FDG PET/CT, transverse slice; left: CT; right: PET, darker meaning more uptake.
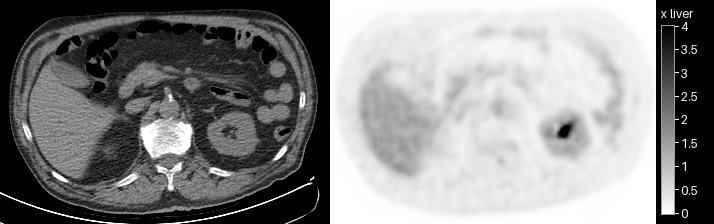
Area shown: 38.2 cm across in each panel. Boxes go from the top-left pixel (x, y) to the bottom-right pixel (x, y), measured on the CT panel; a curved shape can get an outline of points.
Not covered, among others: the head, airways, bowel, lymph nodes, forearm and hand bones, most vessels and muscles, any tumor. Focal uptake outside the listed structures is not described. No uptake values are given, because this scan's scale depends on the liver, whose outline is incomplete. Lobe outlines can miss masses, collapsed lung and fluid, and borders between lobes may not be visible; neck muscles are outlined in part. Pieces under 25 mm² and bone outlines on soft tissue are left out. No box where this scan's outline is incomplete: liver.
The slice passes through the abdomen.
The right adrenal gland is at (118, 115) to (128, 120). Gallbladder at (50, 61) to (88, 87). Left kidney: (207, 112) to (257, 155). Pancreas: (131, 62) to (162, 86). Aorta: (159, 97) to (179, 116). Inferior vena cava: (125, 98) to (145, 113). Left deep back muscles at (175, 169) to (241, 197). The right deep back muscles are at (102, 175) to (164, 201). Vertebra at (144, 128) to (189, 157) and (158, 164) to (180, 189). Right ribs: (23, 123) to (30, 138) and (52, 172) to (66, 181) and (116, 173) to (138, 186). Left ribs: (300, 92) to (305, 107) and (274, 146) to (287, 159) and (209, 168) to (231, 175).